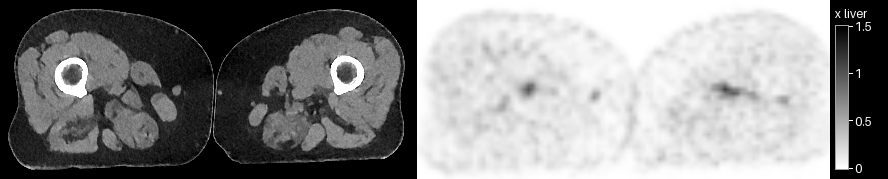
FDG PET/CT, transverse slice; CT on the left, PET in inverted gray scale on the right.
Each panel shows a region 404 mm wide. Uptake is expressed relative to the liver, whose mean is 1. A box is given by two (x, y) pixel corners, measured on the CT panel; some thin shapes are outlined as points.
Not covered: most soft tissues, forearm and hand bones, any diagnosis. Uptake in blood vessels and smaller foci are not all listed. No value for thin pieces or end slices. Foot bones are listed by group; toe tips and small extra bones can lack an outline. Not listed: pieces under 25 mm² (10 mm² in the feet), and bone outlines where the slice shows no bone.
Thighs.
The left femur is at (330, 54)-(364, 93), about 0.1 x liver. The right femur is at (53, 55)-(88, 96), about 0.2 x liver.